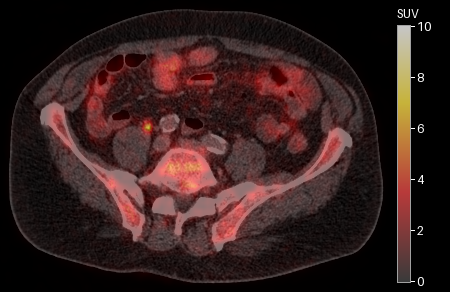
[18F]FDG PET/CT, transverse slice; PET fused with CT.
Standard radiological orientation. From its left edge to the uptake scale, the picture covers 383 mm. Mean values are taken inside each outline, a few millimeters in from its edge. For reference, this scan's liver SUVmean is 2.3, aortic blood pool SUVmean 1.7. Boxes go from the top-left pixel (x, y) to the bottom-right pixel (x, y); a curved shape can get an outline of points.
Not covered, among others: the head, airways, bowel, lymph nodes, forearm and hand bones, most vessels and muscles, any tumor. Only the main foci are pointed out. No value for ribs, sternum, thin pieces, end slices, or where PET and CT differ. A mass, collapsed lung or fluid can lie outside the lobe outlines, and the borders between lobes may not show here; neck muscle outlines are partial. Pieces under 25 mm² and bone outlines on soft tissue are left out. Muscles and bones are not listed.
Pelvic level.
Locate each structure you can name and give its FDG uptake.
| Structure | Location | Uptake |
|---|---|---|
| left iliac artery | (201, 134) to (228, 153) | mean SUV 1.0, below the liver |
| right iliac artery | (160, 114) to (177, 132) | mean SUV 1.3, below the liver |
| left iliac vein | (180, 139) to (210, 158) | - |
| right iliac vein | (152, 134) to (168, 152) | - |
There is also increased uptake at (143, 123) to (151, 131) and (170, 61) to (175, 72) (brightest of these: SUV up to 7.2 here), outside the named organs.